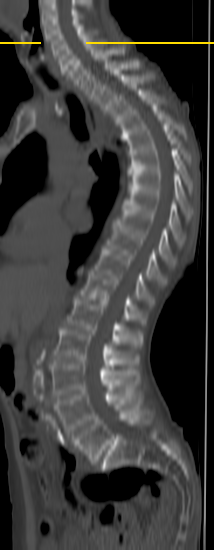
The yellow line on this side view shows where the following axial slice lies.
The line crosses the C5 vertebral body.
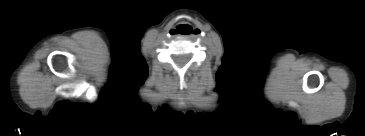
CT, axial slice, soft-tissue window.
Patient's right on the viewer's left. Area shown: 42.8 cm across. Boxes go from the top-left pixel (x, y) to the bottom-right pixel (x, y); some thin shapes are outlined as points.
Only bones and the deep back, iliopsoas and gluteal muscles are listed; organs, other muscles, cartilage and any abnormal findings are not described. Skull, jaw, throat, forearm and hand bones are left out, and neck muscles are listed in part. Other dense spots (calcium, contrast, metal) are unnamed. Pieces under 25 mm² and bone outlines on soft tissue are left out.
| Structure | Location |
|---|---|
| C5 | (157, 40) to (206, 71) |
| part of C6 | (178, 70) to (186, 89) |
| right clavicle | (87, 87) to (93, 96) |
| left humerus | (303, 70) to (323, 92) |
| right humerus | (47, 51) to (73, 78) |
| right scapula | (57, 78) to (87, 95) |
| right paraspinal muscles (part) | (163, 85) to (170, 89) |